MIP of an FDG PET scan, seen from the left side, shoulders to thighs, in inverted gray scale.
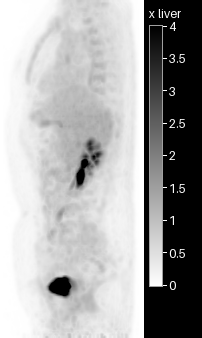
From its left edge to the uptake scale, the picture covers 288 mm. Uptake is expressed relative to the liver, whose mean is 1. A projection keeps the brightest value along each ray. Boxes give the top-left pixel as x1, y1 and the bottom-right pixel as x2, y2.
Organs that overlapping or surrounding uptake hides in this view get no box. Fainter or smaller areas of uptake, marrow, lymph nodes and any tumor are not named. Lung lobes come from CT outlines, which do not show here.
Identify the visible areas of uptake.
From top to bottom:
- Heart: x1=37 y1=62 x2=90 y2=108; peak uptake 1.0 times the liver's mean
- Liver: x1=30 y1=82 x2=114 y2=175; projected value about 1.1 x the liver's mean
- Urinary bladder: x1=45 y1=274 x2=78 y2=298; peak above 4 times the liver's mean, the top of the scale
- Kidney region: x1=70 y1=135 x2=107 y2=195; peak above 4 times the liver's mean, the top of the scale